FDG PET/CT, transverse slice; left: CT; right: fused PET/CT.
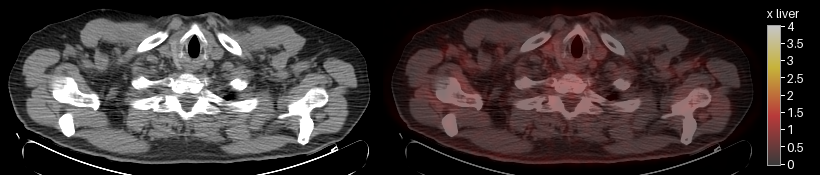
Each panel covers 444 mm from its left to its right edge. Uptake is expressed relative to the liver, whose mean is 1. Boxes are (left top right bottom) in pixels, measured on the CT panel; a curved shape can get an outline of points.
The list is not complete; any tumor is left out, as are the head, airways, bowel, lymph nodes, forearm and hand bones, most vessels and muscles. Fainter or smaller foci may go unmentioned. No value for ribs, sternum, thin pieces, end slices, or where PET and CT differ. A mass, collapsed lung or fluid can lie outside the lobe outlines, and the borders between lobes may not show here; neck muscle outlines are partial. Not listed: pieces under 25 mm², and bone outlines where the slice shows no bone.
Level of the thoracic inlet.
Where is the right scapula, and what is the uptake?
At (53 79 99 135); about 0.4 x liver.
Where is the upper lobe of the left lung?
At (226 94 233 100).
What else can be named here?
Right paraspinal muscles: (153 112 179 133); about 0.3 x liver
Right ribs: (132 78 152 88) and (131 95 163 109)
Left paraspinal muscles: (190 114 218 137); about 0.3 x liver
Right humerus: (52 76 70 88)
Left ribs: (230 78 246 89) and (210 95 220 102) and (222 98 258 111)
Right clavicle: (139 33 165 51)
Vertebrae (parts of two levels): (172 74 202 92) and (154 97 183 113) and (189 98 218 114) and (181 113 191 119); about 0.6 x liver
Right lobe of the thyroid: (171 42 178 64)
Left scapula: (283 88 327 143); about 0.4 x liver
Left clavicle: (219 34 240 54)